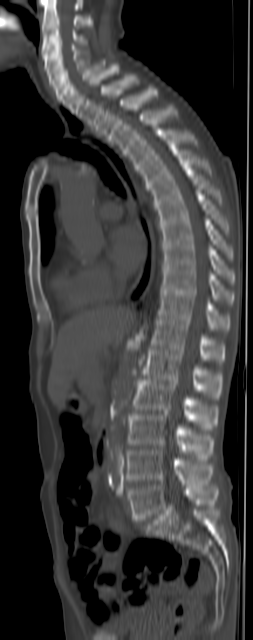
CT, curved sagittal reformat along the spine, bone window.
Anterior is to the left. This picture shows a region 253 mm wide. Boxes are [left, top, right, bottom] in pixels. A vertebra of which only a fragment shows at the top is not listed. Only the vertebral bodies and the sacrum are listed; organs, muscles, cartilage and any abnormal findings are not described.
C2 at [41, 0, 59, 34] (only partly shown). The C3 vertebra is at [42, 34, 60, 49]. C4: [43, 49, 61, 60]. C5: [47, 63, 63, 80]. The C6 vertebra is at [55, 79, 70, 95]. The C7 vertebra is at [66, 90, 83, 111]. T1 at [81, 103, 101, 124]. The T2 vertebra is at [99, 115, 119, 134]. T3 at [112, 128, 136, 149]. The T4 vertebra is at [130, 143, 151, 166]. T5 at [142, 160, 165, 181]. T6 at [152, 178, 177, 201]. T7 at [158, 200, 188, 220]. T8: [163, 223, 192, 244]. The T9 vertebra is at [164, 245, 195, 265]. The T10 vertebra is at [163, 270, 196, 294]. T11: [160, 295, 192, 319]. The T12 vertebra is at [152, 324, 186, 349]. L1: [144, 350, 181, 379]. L2: [135, 380, 172, 409]. The L3 vertebra is at [129, 415, 165, 444]. L4: [126, 450, 162, 479]. L5 at [129, 485, 164, 519]. Sacrum and coccyx at [146, 505, 229, 629].